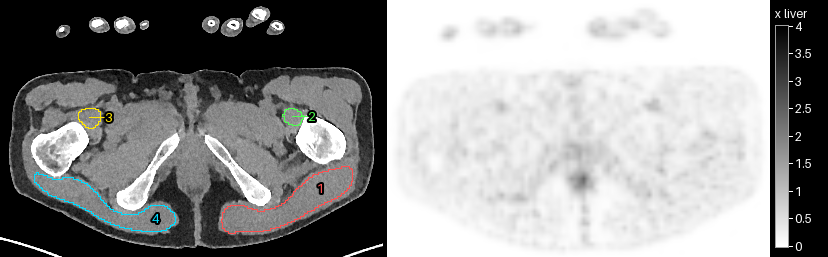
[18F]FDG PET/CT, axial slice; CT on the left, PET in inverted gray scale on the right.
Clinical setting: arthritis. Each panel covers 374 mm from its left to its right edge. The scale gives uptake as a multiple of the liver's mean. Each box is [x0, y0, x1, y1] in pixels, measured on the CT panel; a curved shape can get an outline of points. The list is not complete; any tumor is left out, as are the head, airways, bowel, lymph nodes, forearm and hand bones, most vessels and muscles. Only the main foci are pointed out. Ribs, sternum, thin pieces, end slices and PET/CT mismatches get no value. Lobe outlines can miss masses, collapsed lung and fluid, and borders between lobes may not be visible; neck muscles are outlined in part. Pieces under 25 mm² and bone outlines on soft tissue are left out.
Pelvis.
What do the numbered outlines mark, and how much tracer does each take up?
1: left gluteus maximus, mean uptake 0.3 times the liver's
2: left iliopsoas, mean uptake 0.3 times the liver's
3: right iliopsoas, mean uptake 0.4 times the liver's
4: right gluteus maximus, mean uptake 0.3 times the liver's
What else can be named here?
Left inferior pubic (ischiopubic) ramus and ischium: outline 202,133 216,139 235,164 270,191 267,203 257,206 246,198 231,173 209,149; mean uptake 0.7 times the liver's
Right inferior pubic (ischiopubic) ramus and ischium: outline 174,134 178,134 178,143 156,171 142,206 135,210 123,209 117,203 117,193 130,187 145,172 160,145; mean uptake 0.6 times the liver's
Left femur: [294, 113, 345, 163]; mean uptake 0.4 times the liver's
Right femur: [31, 122, 89, 175]; mean uptake 0.4 times the liver's